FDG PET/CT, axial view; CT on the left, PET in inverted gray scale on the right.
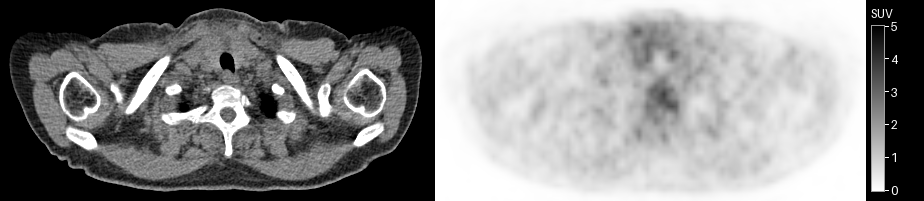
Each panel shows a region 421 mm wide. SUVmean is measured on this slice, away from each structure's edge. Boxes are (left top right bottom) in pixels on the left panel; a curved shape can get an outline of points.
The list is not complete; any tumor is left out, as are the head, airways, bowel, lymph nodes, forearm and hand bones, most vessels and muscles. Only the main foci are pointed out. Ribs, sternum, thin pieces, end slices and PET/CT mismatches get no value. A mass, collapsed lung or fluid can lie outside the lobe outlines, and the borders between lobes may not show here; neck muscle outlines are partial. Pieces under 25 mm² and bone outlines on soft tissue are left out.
The slice passes through the thoracic inlet.
Left upper lobe at (263 100 274 115). Left thyroid lobe: (227 45 243 68). Right thyroid lobe at (205 42 226 69). Left deep back muscles, (233 126 260 155), SUVmean 1.1. Right deep back muscles, (193 125 222 153), SUVmean 1.4. Left clavicle, outline 277,54 284,57 297,72 310,105 304,101 280,67 276,59, SUVmean 0.8. The right clavicle is at outline 166,55 170,55 170,60 165,68 142,101 127,113 128,105 146,75, SUVmean 1.0. The left humerus is at (343 69 385 117), SUVmean 0.6. Right humerus (59 72 100 122): SUVmean 0.7. The left scapula is at (317 85 350 118) and (354 124 381 147), SUVmean 0.7. The right scapula is at (67 128 97 150) and outline 113,84 118,87 127,103 126,113 122,115 111,113 101,118 97,114 111,108 116,103 116,96 111,89, SUVmean 0.7. The vertebrae (parts of two levels) are at (212 85 240 102) and outline 233,102 240,103 249,119 231,134 231,153 227,155 220,126 211,121 197,122 197,119 208,113 215,103, SUVmean 2.2. Right ribs: (166 85 180 95) and (163 106 207 124). Left ribs: (272 85 283 93) and (243 97 247 104) and (277 113 294 122).
A focus of increased uptake lies in the lower neck or upper chest, near the midline, next to the spine, at (224 97 234 102); peak SUV 3.5 in this picture. At the edge of a vertebra, degenerative change or muscle can take up FDG; infection, inflammation or a tumor can look the same.